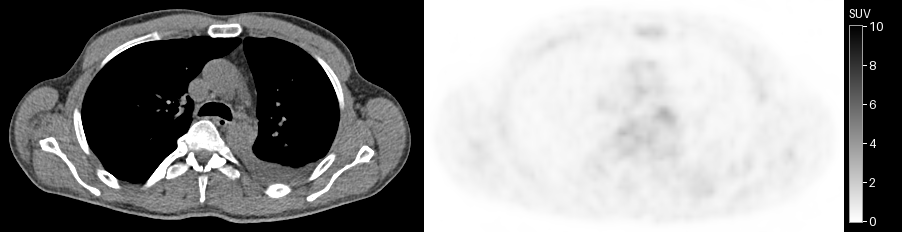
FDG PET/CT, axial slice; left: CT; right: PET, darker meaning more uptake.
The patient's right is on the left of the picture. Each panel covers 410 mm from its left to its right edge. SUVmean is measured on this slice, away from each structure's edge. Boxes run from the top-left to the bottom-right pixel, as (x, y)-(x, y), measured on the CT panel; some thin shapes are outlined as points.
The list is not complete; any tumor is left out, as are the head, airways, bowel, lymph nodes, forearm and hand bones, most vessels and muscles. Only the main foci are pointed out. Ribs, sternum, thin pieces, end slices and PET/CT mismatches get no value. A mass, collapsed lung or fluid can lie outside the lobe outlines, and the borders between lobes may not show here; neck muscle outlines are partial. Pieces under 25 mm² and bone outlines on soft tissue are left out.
Thoracic level.
The right lower lobe is at (96, 146)-(176, 182), SUVmean about 0.4. The left upper lobe is at (244, 38)-(338, 165), SUVmean about 0.4. The right upper lobe is at (83, 37)-(239, 157), SUVmean about 0.4. The aorta is at (206, 60)-(237, 94) and (226, 121)-(257, 151), SUVmean about 1.2. The left deep back muscles are at (209, 172)-(242, 202), SUVmean about 0.6. Right deep back muscles (163, 171)-(197, 200): SUVmean about 0.6. Left scapula at outline (363, 146) (367, 146) (373, 152) (367, 161) (358, 162) (345, 169) (328, 190) (311, 201) (307, 200) (308, 196) (323, 189) (334, 174) (350, 164). The right scapula is at outline (50, 137) (56, 141) (79, 178) (85, 184) (97, 189) (98, 194) (82, 185) (61, 157) (42, 148) (40, 142), SUVmean about 1.1. Sternum: (208, 23)-(241, 37). Vertebrae (parts of two levels) (184, 120)-(222, 150) and (186, 154)-(202, 170) and (204, 154)-(223, 170) and (212, 161)-(225, 167) and (167, 165)-(186, 177) and (221, 168)-(239, 177) and (198, 174)-(206, 200): SUVmean about 1.9. Right ribs at outline (153, 34) (157, 35) (157, 39) (135, 43) (131, 47) (115, 54) (101, 67) (103, 61) (115, 49) (129, 41) and (75, 111)-(88, 153) and outline (180, 139) (185, 144) (186, 152) (169, 164) (163, 176) (149, 182) (153, 172) (178, 147) and (98, 171)-(119, 187). Left ribs at (320, 60)-(343, 107) and (220, 146)-(236, 162) and (309, 155)-(334, 179) and (266, 185)-(288, 196).
A focus of increased uptake lies in the chest, left of the midline, next to the aorta, at (235, 110)-(246, 117); peak SUV 3.1 in this picture.